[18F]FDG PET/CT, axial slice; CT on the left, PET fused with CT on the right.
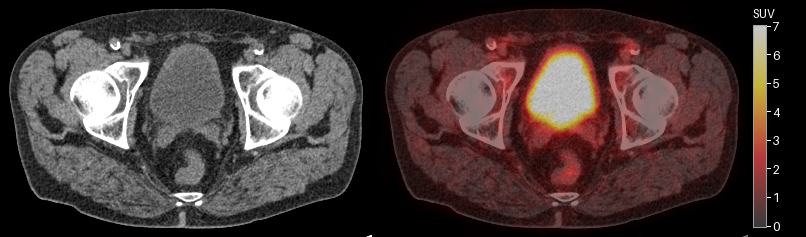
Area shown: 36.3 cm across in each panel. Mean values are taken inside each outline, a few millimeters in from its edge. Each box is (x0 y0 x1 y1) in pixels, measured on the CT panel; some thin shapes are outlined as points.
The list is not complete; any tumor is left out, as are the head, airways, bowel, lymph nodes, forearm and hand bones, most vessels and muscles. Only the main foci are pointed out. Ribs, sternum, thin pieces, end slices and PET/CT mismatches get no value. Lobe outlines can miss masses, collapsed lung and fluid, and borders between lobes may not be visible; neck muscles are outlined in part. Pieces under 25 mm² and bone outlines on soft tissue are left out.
Pelvis.
Bladder, (150 45 223 126), peak above the display maximum of SUV 7. Left external iliac or femoral artery at (255 44 264 54). The right external iliac or femoral artery is at (110 38 120 49). Left external iliac or femoral vein at (244 47 255 60). The right external iliac or femoral vein is at (121 44 130 55). Left gluteus maximus (210 143 343 212): mean SUV 0.7. Right gluteus maximus, (34 141 163 215), mean SUV 0.7. Left gluteus medius (312 81 351 143): mean SUV 0.8. Right gluteus medius (18 81 53 137): mean SUV 0.6. Left gluteus minimus, (298 70 329 132), mean SUV 0.8. Right gluteus minimus (44 92 77 129): mean SUV 0.8. Left iliopsoas muscle, (264 44 303 71), mean SUV 0.8. The right iliopsoas muscle is at (65 38 109 65), mean SUV 0.7. The left pelvic bone around the acetabulum is at (231 64 292 149), mean SUV 1.0. Right pelvic bone around the acetabulum, (84 61 149 148), mean SUV 1.1. Coccyx or lowest sacrum at (170 192 205 203). Left femur, (256 75 302 121), mean SUV 0.5. Right femur, (70 70 120 119), mean SUV 0.5.